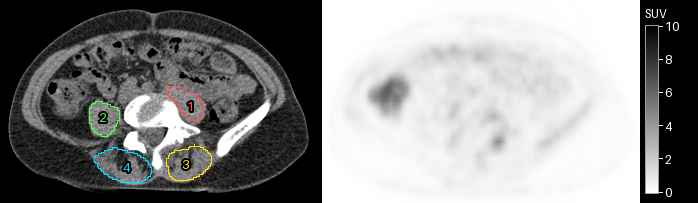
[18F]FDG PET/CT, transverse slice; CT on the left, PET in inverted gray scale on the right.
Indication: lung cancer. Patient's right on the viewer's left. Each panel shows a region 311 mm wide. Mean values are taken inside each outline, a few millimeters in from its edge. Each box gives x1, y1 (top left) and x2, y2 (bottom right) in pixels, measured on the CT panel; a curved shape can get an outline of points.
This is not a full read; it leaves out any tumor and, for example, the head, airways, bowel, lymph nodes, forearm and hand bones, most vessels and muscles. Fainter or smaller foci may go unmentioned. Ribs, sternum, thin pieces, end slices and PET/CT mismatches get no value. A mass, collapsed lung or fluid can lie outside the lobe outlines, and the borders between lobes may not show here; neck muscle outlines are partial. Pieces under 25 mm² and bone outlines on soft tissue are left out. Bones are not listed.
Lower abdomen, at the iliac crests.
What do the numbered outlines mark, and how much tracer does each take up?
1: left psoas, SUVmean 0.8
2: right psoas, SUVmean 0.7
3: left deep back muscles, SUVmean 0.6
4: right deep back muscles, SUVmean 0.5
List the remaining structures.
Left common iliac artery: x1=143 y1=83 x2=154 y2=91
Right common iliac artery: x1=126 y1=77 x2=136 y2=86
Right common iliac vein: x1=121 y1=93 x2=128 y2=100
There is also increased uptake at x1=51 y1=79 x2=82 y2=106 (peak SUV 6.3 in this picture), outside the named organs.